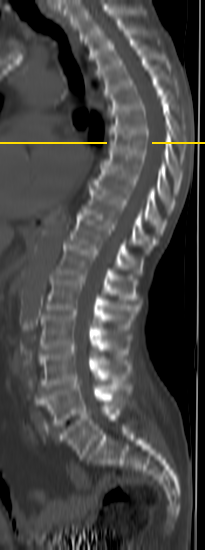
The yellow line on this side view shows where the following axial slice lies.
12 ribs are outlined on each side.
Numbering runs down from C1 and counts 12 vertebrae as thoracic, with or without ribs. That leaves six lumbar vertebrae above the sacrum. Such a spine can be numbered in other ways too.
The line runs through the body of T8.
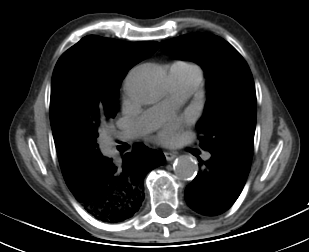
Axial CT, soft-tissue window.
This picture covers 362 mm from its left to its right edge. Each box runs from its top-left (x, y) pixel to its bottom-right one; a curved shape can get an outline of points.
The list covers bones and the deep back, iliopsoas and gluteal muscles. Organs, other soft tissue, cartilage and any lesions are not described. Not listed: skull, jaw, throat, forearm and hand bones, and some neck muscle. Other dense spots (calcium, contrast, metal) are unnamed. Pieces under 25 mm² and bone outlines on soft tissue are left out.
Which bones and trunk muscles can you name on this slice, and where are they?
| Structure | Location |
|---|---|
| part of T7 | (164, 227) to (168, 236) |
| T8 | outline (162, 171) (177, 185) (177, 205) (173, 208) (168, 203) (159, 203) (153, 209) (155, 214) (162, 219) (174, 213) (190, 217) (194, 221) (193, 226) (188, 227) (174, 220) (166, 223) (152, 221) (141, 228) (135, 227) (152, 210) (148, 181) (154, 173) |
| sternum | (124, 24) to (169, 40) |
| left scapula | (261, 142) to (282, 179) |
| right scapula | (29, 139) to (45, 173) |
| left paraspinal muscles | (170, 224) to (196, 236) |
| right paraspinal muscles | (134, 224) to (160, 238) |
| right ribs | (62, 45) to (67, 49) and (45, 86) to (49, 108) and (49, 134) to (55, 163) and outline (73, 203) (101, 224) (119, 225) (130, 220) (136, 220) (127, 228) (107, 230) (86, 220) |
| left ribs | (228, 37) to (244, 55) and (255, 83) to (260, 104) and (254, 126) to (259, 151) and (226, 185) to (248, 216) |